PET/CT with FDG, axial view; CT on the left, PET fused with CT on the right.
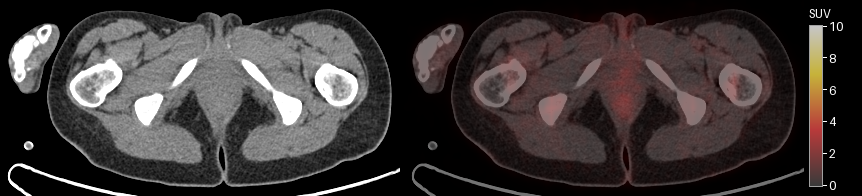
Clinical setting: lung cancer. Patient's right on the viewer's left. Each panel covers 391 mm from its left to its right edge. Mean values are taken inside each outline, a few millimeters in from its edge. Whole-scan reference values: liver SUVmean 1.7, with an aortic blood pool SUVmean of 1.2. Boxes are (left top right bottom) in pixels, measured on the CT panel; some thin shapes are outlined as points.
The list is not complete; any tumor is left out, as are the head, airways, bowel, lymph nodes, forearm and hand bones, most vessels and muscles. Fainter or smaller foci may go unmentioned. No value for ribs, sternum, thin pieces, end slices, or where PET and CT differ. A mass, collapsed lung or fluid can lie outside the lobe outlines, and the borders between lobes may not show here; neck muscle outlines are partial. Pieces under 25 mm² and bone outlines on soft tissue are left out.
The slice passes through the pelvis.
[{"structure": "left gluteus maximus", "location": "(246 111 344 161)", "uptake": "mean SUV 0.4"}, {"structure": "right gluteus maximus", "location": "(97 113 198 161)", "uptake": "mean SUV 0.4"}, {"structure": "left iliopsoas muscle", "location": "(302 48 321 64)"}, {"structure": "right iliopsoas muscle", "location": "(113 39 141 58)", "uptake": "mean SUV 0.6"}, {"structure": "left ischiopubic ramus and ischium", "location": "outline 235,57 253,63 277,92 300,101 302,108 293,123 284,123 272,95 247,73", "uptake": "mean SUV 0.7"}, {"structure": "right ischium", "location": "(135 95 162 125)", "uptake": "mean SUV 1.1"}, {"structure": "right ischiopubic ramus", "location": "(169 60 196 89)"}, {"structure": "left femur", "location": "(315 63 358 106)", "uptake": "mean SUV 0.6"}, {"structure": "right femur", "location": "(70 58 122 107)", "uptake": "mean SUV 0.5"}]